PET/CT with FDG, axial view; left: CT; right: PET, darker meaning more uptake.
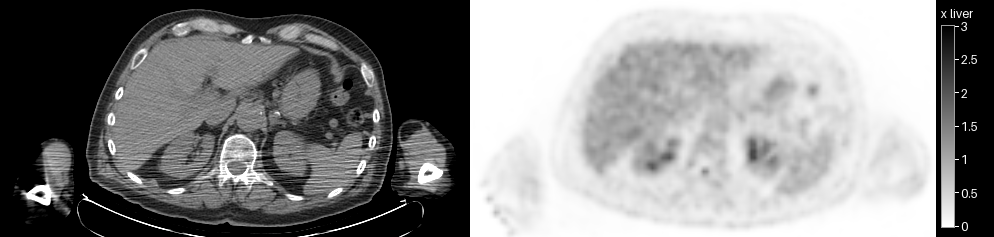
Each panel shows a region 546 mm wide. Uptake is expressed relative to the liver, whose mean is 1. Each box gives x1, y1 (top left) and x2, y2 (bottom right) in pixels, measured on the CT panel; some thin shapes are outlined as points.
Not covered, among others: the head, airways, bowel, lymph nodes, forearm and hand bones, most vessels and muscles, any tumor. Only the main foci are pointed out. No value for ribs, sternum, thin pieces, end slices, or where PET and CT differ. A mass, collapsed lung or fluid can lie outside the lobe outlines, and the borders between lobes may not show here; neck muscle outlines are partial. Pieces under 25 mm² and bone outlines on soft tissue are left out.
The slice passes through the abdomen.
On this slice:
- Left adrenal gland: x1=269 y1=115 x2=280 y2=125
- Left kidney: x1=272 y1=130 x2=303 y2=173; mean uptake 1.4 times the liver's
- Right kidney: x1=161 y1=133 x2=213 y2=178; mean uptake 1.2 times the liver's
- Liver: x1=115 y1=37 x2=298 y2=169; mean uptake on this slice 1.0 times the whole liver's mean
- Spleen: x1=303 y1=133 x2=362 y2=195; mean uptake 0.8 times the liver's
- Stomach: x1=281 y1=71 x2=320 y2=119; mean uptake 0.9 times the liver's
- Aorta: x1=235 y1=103 x2=263 y2=131; mean uptake 0.8 times the liver's
- Inferior vena cava: x1=205 y1=105 x2=233 y2=124; mean uptake 0.8 times the liver's
- Portal and splenic vein: x1=202 y1=88 x2=215 y2=99
- Left deep back muscles: x1=239 y1=185 x2=291 y2=212; mean uptake 0.4 times the liver's
- Right deep back muscles: x1=182 y1=182 x2=229 y2=206; mean uptake 0.4 times the liver's
- Left humerus: x1=418 y1=163 x2=442 y2=183; mean uptake 0.2 times the liver's
- Right humerus: x1=26 y1=185 x2=51 y2=204; mean uptake 0.2 times the liver's
- Vertebra: x1=207 y1=135 x2=259 y2=187; mean uptake 0.7 times the liver's
- Right ribs: x1=133 y1=54 x2=140 y2=67 and x1=116 y1=88 x2=122 y2=98 and x1=108 y1=113 x2=114 y2=124 and x1=108 y1=140 x2=114 y2=153 and x1=128 y1=173 x2=140 y2=182 and x1=167 y1=189 x2=183 y2=193
- Left ribs: x1=373 y1=110 x2=378 y2=121 and x1=369 y1=136 x2=374 y2=147 and x1=357 y1=160 x2=365 y2=173 and x1=328 y1=188 x2=342 y2=197 and x1=287 y1=195 x2=302 y2=200
On PET there is increased uptake at x1=281 y1=149 x2=285 y2=158, in or next to the left kidney (peak uptake 2.2 times the liver's mean).